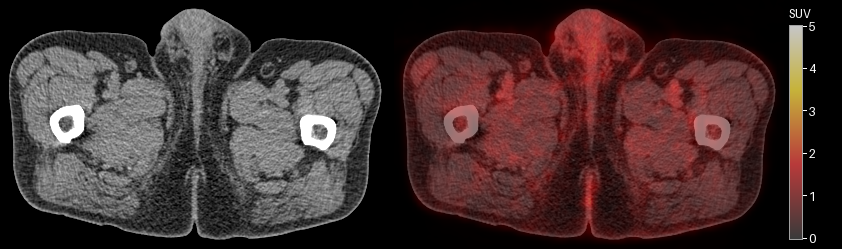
[18F]FDG PET/CT, axial slice; CT on the left, PET fused with CT on the right.
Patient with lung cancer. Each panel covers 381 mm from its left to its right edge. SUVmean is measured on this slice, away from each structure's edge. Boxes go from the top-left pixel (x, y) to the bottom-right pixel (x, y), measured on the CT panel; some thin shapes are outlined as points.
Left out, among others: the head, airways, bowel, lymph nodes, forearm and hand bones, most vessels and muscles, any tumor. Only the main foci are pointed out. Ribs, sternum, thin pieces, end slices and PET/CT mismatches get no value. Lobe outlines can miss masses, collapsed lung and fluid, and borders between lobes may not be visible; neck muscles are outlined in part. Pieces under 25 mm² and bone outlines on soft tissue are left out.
Level of the upper thighs, below the pelvic bones.
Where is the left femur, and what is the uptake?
At (300, 114) to (335, 149); mean SUV 0.9.
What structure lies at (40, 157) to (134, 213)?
Right gluteus maximus, mean SUV 0.6.
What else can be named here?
Right femur: (50, 104) to (84, 142); mean SUV 0.8
Left gluteus maximus: (258, 163) to (342, 219); mean SUV 0.6